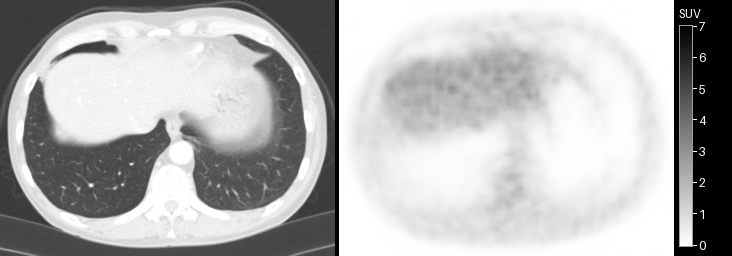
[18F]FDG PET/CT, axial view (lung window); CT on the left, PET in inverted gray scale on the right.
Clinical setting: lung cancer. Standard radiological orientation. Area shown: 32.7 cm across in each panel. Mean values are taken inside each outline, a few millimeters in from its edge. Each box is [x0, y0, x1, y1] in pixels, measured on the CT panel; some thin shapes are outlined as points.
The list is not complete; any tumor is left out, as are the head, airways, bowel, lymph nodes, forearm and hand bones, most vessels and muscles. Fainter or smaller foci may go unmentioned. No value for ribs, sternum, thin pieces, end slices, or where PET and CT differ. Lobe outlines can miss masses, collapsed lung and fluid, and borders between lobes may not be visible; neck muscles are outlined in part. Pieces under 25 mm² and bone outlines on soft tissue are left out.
Lower chest and upper abdomen.
[{"structure": "liver", "location": "[46, 54, 209, 139]", "uptake": "SUVmean about 2.0"}, {"structure": "left lower lobe", "location": "[180, 50, 305, 210]", "uptake": "SUVmean about 0.2"}, {"structure": "right lower lobe", "location": "[23, 78, 169, 217] and [53, 41, 117, 60]", "uptake": "SUVmean about 0.4"}, {"structure": "left upper lobe", "location": "outline 235,34 251,38 264,46 271,47 274,51 263,56 253,49 241,45 233,36"}, {"structure": "stomach", "location": "[212, 81, 251, 131]", "uptake": "SUVmean about 0.2"}, {"structure": "myocardium", "location": "[203, 52, 231, 83]"}, {"structure": "right ventricle", "location": "[169, 44, 205, 66]"}, {"structure": "aorta", "location": "[169, 141, 192, 163]", "uptake": "SUVmean about 1.1"}, {"structure": "inferior vena cava", "location": "[132, 118, 154, 133]"}, {"structure": "left deep back muscles", "location": "[177, 217, 236, 236]", "uptake": "SUVmean about 0.8"}, {"structure": "right deep back muscles", "location": "[118, 218, 166, 236]", "uptake": "SUVmean about 1.0"}, {"structure": "sternum", "location": "[151, 29, 167, 34]"}, {"structure": "vertebrae (parts of two levels)", "location": "[147, 166, 196, 220] and [167, 229, 172, 236]", "uptake": "SUVmean about 1.4"}, {"structure": "right ribs", "location": "[26, 75, 35, 93] and [16, 121, 22, 142] and [23, 166, 32, 186] and [116, 195, 152, 223] and [61, 214, 86, 227]"}, {"structure": "left ribs", "location": "[261, 36, 271, 45] and [294, 66, 305, 83] and [304, 111, 311, 131] and [298, 158, 308, 180] and [190, 194, 227, 218] and [263, 201, 280, 214]"}]